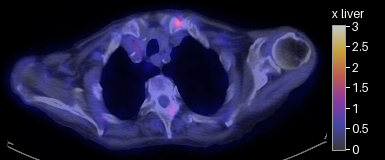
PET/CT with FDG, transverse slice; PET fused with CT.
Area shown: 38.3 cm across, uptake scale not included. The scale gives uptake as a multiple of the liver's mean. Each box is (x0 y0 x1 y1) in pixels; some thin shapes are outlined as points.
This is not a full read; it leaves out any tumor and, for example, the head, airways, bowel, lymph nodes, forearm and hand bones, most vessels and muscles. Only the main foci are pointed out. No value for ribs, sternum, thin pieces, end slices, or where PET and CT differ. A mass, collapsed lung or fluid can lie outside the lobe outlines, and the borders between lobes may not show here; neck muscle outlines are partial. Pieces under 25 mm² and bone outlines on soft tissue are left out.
Level of the thoracic inlet.
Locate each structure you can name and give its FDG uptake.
Outlined structures:
Left upper lobe: (163 37 226 113); mean uptake 0.1 times the liver's
Right upper lobe: (102 47 157 118); mean uptake 0.2 times the liver's
Left thyroid lobe: (150 29 168 49)
Right thyroid lobe: (138 32 150 50)
Left deep back muscles: (172 113 189 133); mean uptake 0.5 times the liver's
Right deep back muscles: (141 113 163 135); mean uptake 0.5 times the liver's
Left clavicle: (168 17 184 32)
Right clavicle: (120 19 139 35)
Left humerus: (271 33 310 68); mean uptake 0.1 times the liver's
Left scapula: outline 260,38 265,38 259,48 260,52 264,56 271,55 279,70 267,73 267,80 256,91 253,104 240,110 233,122 227,124 233,110 249,97 254,86 247,59 252,45; mean uptake 0.4 times the liver's
Right scapula: outline 18,84 21,85 21,91 29,96 51,96 67,105 74,102 71,92 73,89 82,89 80,92 85,103 83,110 101,129 101,134 91,122 66,109 41,101 29,101 18,89
Sternum: (162 15 169 23) and (138 19 144 25)
Vertebrae (parts of three levels): (148 76 172 95) and outline 169,92 179,103 169,122 170,136 156,112 151,110 141,114 155,96 158,104 166,108 170,100 165,93 and (184 116 191 122); mean uptake 0.6 times the liver's
Right ribs: (103 42 117 63) and (94 86 102 99) and (144 96 148 104) and (105 115 119 122)
Left ribs: (189 26 206 47) and (220 56 229 70) and (226 86 232 100) and (187 111 210 120)